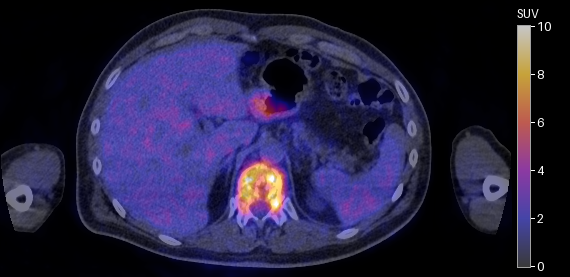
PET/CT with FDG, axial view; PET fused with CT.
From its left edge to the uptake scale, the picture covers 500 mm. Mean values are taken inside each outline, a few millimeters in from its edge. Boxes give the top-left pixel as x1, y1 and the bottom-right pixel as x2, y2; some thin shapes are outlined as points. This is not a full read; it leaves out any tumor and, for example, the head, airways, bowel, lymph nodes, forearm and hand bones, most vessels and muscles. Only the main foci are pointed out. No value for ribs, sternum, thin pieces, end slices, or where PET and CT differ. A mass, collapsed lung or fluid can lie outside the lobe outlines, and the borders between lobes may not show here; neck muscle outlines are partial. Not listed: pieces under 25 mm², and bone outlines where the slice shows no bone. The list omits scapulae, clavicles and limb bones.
The slice passes through the abdomen.
| Structure | Location | Uptake |
|---|---|---|
| right adrenal | x1=217 y1=154 x2=233 y2=174 | - |
| left kidney | x1=308 y1=195 x2=322 y2=208 | - |
| liver | x1=100 y1=37 x2=257 y2=236 and x1=251 y1=109 x2=260 y2=118 | mean SUV 2.2 |
| pancreas | outline 295,123 303,123 318,143 331,149 331,154 344,151 356,157 350,170 337,167 328,156 304,144 295,133 | - |
| spleen | x1=311 y1=123 x2=405 y2=224 | mean SUV 2.2 |
| stomach with its contents | x1=244 y1=57 x2=311 y2=116 | mean SUV 1.3; within 1 cm of its outline or inside it: SUV up to 6.2 here |
| aorta | x1=260 y1=140 x2=283 y2=162 | mean SUV 1.9 |
| IVC | x1=220 y1=139 x2=240 y2=154 | - |
| portal or splenic vein | x1=204 y1=120 x2=213 y2=131 | - |
| left paraspinal muscles | x1=266 y1=223 x2=328 y2=251 | mean SUV 0.8 |
| right paraspinal muscles | x1=200 y1=223 x2=254 y2=250 | mean SUV 1.0 |
| vertebra | x1=237 y1=163 x2=287 y2=227 | no mean, as the focus overlaps it |
| right ribs | x1=106 y1=68 x2=120 y2=87 and x1=92 y1=119 x2=99 y2=133 and x1=94 y1=157 x2=100 y2=173 and x1=230 y1=198 x2=237 y2=213 and x1=112 y1=199 x2=123 y2=216 and x1=158 y1=236 x2=179 y2=244 | - |
| left ribs | x1=395 y1=80 x2=407 y2=101 and x1=408 y1=120 x2=414 y2=134 and x1=411 y1=149 x2=416 y2=165 and x1=392 y1=183 x2=402 y2=199 and x1=282 y1=198 x2=297 y2=219 and x1=338 y1=228 x2=357 y2=238 | - |
Increased uptake at the edge of the spine covers x1=237 y1=158 x2=285 y2=215 (peak above the display maximum of SUV 10).